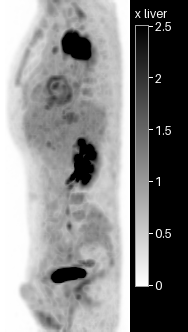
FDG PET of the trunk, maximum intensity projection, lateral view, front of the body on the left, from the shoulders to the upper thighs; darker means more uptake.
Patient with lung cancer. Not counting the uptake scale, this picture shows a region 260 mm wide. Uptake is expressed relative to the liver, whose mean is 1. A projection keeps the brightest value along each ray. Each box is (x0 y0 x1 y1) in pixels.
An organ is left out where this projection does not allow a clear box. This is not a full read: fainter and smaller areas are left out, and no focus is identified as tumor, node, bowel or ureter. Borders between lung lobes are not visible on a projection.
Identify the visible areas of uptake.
Heart (25 64 82 111): up to 2.0 x liver. Bladder (42 266 86 285): peak above the display maximum of 2.5 x liver. Kidney region (66 136 102 195): peak above the display maximum of 2.5 x liver.
An area of increased uptake lies at the level of the chest, covering (59 29 95 67); peak above the display maximum of 2.5 x liver. A focus of increased uptake lies at the level of the lower neck or upper chest, at (76 9 84 17); up to 1.7 x liver. Focal uptake at the level of the chest, at (51 46 57 55): up to 1.7 x liver.